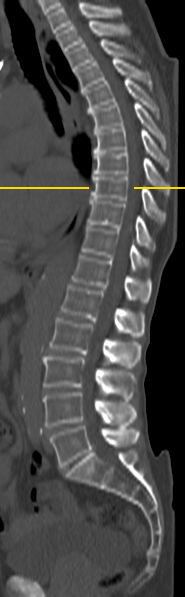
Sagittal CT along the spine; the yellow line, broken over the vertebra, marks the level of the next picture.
The line crosses the T9 vertebral body.
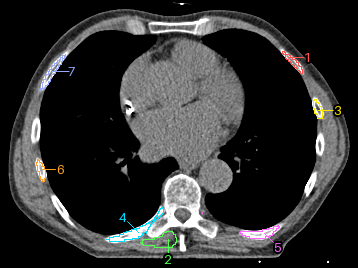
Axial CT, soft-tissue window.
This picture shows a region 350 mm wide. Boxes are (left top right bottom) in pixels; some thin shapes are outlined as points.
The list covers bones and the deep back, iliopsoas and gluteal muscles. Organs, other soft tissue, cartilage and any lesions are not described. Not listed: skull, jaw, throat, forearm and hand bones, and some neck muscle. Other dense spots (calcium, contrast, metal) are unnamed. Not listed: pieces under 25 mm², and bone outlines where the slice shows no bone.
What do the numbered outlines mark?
1: left rib 5
2: right paraspinal muscles
3: left rib 6
4: right rib 9
5: left rib 9
6: right rib 7
7: right rib 5
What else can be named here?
Part of T8: (180 234 184 250)
T9: (148 174 216 236)
Left rib 7: (316 135 322 154)
Left rib 8: (305 174 315 196)
Right rib 6: (32 119 39 142)
Right rib 8: (52 196 75 227)
Sternum: (149 22 197 32)
Left paraspinal muscles: (188 231 236 247)